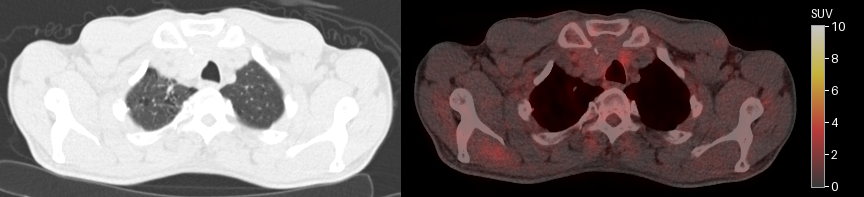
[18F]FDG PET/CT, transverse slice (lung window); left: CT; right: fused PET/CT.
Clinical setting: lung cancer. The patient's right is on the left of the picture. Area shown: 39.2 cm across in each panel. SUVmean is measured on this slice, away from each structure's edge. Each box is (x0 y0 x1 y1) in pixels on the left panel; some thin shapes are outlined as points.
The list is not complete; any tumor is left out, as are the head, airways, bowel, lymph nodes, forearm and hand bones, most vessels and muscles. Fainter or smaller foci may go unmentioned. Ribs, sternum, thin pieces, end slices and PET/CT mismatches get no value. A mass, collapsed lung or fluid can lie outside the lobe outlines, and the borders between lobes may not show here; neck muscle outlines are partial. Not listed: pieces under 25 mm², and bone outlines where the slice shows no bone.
The slice passes through the chest.
[{"structure": "left upper lobe", "location": "(220 61 284 129)", "uptake": "SUVmean about 0.5"}, {"structure": "right upper lobe", "location": "(126 68 195 130)", "uptake": "SUVmean about 0.6"}, {"structure": "left thyroid lobe", "location": "(203 53 222 65)"}, {"structure": "right thyroid lobe", "location": "(192 56 202 73)"}, {"structure": "left deep back muscles", "location": "(211 133 242 158)", "uptake": "SUVmean about 0.9"}, {"structure": "right deep back muscles", "location": "(169 131 201 157)", "uptake": "SUVmean about 1.2"}, {"structure": "left clavicle", "location": "(218 25 246 46)", "uptake": "SUVmean about 1.2"}, {"structure": "right clavicle", "location": "(151 22 185 47)", "uptake": "SUVmean about 1.3"}, {"structure": "left scapula", "location": "outline 344,97 353,99 358,110 345,124 347,139 341,156 342,169 329,169 335,148 327,140 311,143 291,155 293,148 331,126 335,107", "uptake": "SUVmean about 0.8"}, {"structure": "right scapula", "location": "outline 53,88 65,93 73,117 96,140 69,130 61,143 64,157 61,162 53,158 51,140 56,116 44,102 47,92", "uptake": "SUVmean about 0.9"}, {"structure": "sternum", "location": "(177 19 227 36)"}, {"structure": "vertebrae (parts of two levels)", "location": "(191 88 221 101) and outline 218,97 224,104 225,120 237,125 236,129 218,130 207,141 194,129 178,132 180,125 192,120 195,105 214,102"}, {"structure": "right ribs", "location": "(129 62 147 84) and (114 101 127 120) and outline 186,103 191,107 189,115 181,119 175,128 169,126 163,129 161,135 151,143 135,143 128,137 129,134 131,136 135,133 151,133 167,127 182,112"}, {"structure": "left ribs", "location": "(252 48 279 78) and (285 96 296 116) and (226 102 232 114) and (260 130 285 143)"}]